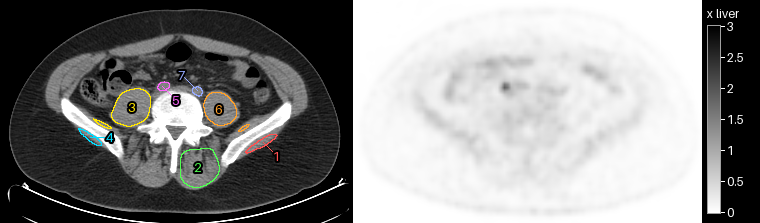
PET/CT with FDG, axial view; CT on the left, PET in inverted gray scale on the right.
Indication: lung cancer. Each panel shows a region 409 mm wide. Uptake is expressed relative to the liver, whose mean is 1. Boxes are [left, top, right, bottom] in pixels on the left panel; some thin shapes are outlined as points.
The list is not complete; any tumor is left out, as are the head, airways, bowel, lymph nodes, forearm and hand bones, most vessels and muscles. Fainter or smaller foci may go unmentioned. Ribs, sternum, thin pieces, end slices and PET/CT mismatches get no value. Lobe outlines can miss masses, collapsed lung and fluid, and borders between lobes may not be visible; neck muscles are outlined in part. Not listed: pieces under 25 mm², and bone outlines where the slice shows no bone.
Level of the iliac crests.
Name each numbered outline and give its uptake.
1: left gluteus medius
2: left deep back muscles, mean uptake 0.3 times the liver's
3: right psoas and iliacus, mean uptake 0.3 times the liver's
4: right gluteus medius
5: right common iliac artery
6: left iliopsoas, mean uptake 0.2 times the liver's
7: left common iliac artery
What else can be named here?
Left common iliac vein: [174, 86, 187, 91]
Right deep back muscles: [125, 141, 168, 184]; mean uptake 0.2 times the liver's
Left ilium: outline 287,102 290,104 290,111 283,123 254,139 233,161 223,165 222,156 232,141 265,122; mean uptake 0.4 times the liver's
Right ilium: outline 64,98 94,124 118,138 122,150 120,157 98,137 64,114 61,106; mean uptake 0.5 times the liver's
Vertebrae (parts of two levels): outline 170,91 194,97 200,106 201,123 211,129 197,141 186,135 182,138 176,153 174,171 170,169 172,147 168,137 160,135 151,140 147,132 138,130 140,126 153,121 152,108 155,101 and [156, 138, 162, 142] and [187, 139, 192, 143]; mean uptake 0.5 times the liver's